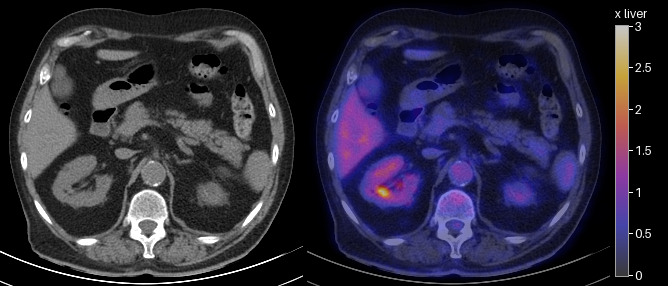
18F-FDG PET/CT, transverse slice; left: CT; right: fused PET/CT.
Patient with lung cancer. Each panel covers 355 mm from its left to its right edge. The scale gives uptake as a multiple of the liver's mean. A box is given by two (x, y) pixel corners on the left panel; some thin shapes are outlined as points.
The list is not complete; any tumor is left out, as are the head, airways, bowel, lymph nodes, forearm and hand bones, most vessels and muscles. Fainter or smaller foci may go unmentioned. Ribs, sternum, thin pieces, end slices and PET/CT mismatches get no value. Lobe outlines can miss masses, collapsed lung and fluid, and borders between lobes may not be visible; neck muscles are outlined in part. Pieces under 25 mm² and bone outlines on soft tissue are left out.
The slice passes through the abdomen.
[{"structure": "left adrenal gland", "location": "(176, 157)-(191, 163)"}, {"structure": "gallbladder", "location": "(53, 79)-(71, 94) and (55, 67)-(64, 80)"}, {"structure": "left kidney", "location": "(197, 182)-(227, 204)"}, {"structure": "right kidney", "location": "(51, 155)-(112, 206)", "uptake": "mean uptake 1.2 times the liver's"}, {"structure": "liver", "location": "(27, 87)-(76, 176) and (96, 50)-(136, 59)", "uptake": "here 1.1 times the whole liver's mean"}, {"structure": "pancreas", "location": "outline (167, 110) (184, 114) (186, 120) (205, 120) (213, 131) (225, 131) (228, 136) (239, 140) (245, 147) (239, 164) (224, 159) (218, 153) (217, 147) (209, 147) (203, 141) (197, 142) (186, 137) (180, 127) (174, 127) (168, 122) (170, 116) (165, 113) and (117, 101)-(148, 136)", "uptake": "mean uptake 0.5 times the liver's"}, {"structure": "spleen", "location": "(245, 151)-(269, 190)", "uptake": "mean uptake 0.7 times the liver's"}, {"structure": "stomach", "location": "(97, 61)-(159, 107)", "uptake": "mean uptake 0.4 times the liver's"}, {"structure": "aorta", "location": "(141, 160)-(166, 185)", "uptake": "mean uptake 0.9 times the liver's"}, {"structure": "inferior vena cava", "location": "(115, 148)-(134, 158)"}, {"structure": "portal and splenic vein", "location": "(123, 120)-(159, 135) and (174, 133)-(196, 153) and (211, 147)-(217, 151)"}, {"structure": "left deep back muscles", "location": "(155, 238)-(202, 262)", "uptake": "mean uptake 0.3 times the liver's"}, {"structure": "right deep back muscles", "location": "(91, 237)-(141, 260)", "uptake": "mean uptake 0.3 times the liver's"}, {"structure": "vertebrae (parts of two levels)", "location": "(128, 190)-(166, 233) and (131, 234)-(163, 257)", "uptake": "mean uptake 0.9 times the liver's"}, {"structure": "right ribs", "location": "(40, 70)-(48, 83) and (24, 110)-(30, 122) and (21, 153)-(26, 169) and (35, 201)-(50, 223) and (77, 239)-(97, 245)"}, {"structure": "left ribs", "location": "(269, 104)-(274, 117) and (273, 146)-(277, 163) and (243, 203)-(261, 226) and (198, 237)-(217, 242)"}]
Increased uptake in or close to the right kidney lies at (71, 187)-(80, 196); peak uptake 2.9 times the liver's mean.